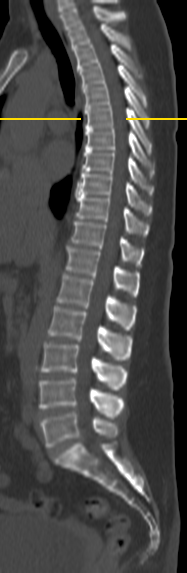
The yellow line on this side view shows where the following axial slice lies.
The line runs through the body of T6.
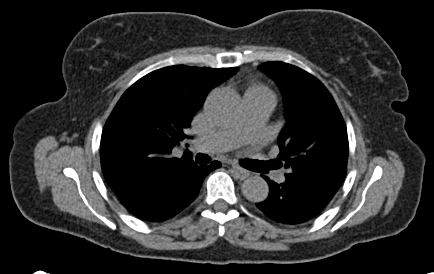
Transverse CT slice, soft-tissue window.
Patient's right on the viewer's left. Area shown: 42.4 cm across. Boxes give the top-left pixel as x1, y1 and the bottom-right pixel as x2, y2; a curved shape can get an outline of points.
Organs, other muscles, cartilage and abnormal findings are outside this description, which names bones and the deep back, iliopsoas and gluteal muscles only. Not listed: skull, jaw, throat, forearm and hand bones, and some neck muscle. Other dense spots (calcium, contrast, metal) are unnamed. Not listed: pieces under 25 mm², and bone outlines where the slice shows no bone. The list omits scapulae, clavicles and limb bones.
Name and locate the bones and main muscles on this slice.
Part of T5 at x1=220 y1=226 x2=223 y2=234. The T6 vertebra is at x1=207 y1=172 x2=234 y2=203 and x1=201 y1=211 x2=237 y2=222. The left 3rd rib is at x1=286 y1=55 x2=314 y2=74. Left 4th rib: x1=348 y1=123 x2=354 y2=153. Left 5th rib: x1=343 y1=172 x2=354 y2=197. The left 6th rib is at x1=309 y1=209 x2=336 y2=231. The right 3rd rib is at x1=127 y1=58 x2=173 y2=86. Right 4th rib at x1=92 y1=126 x2=100 y2=154. The right 5th rib is at x1=94 y1=172 x2=106 y2=199. Right 6th rib: x1=123 y1=215 x2=151 y2=233. Sternum at x1=216 y1=52 x2=242 y2=67. Left deep back muscles: x1=226 y1=218 x2=260 y2=240. Right deep back muscles at x1=181 y1=218 x2=216 y2=239.